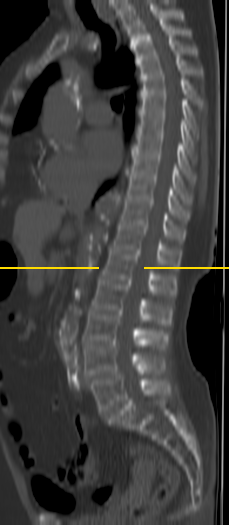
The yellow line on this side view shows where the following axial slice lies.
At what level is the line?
The line runs through the body of L1.
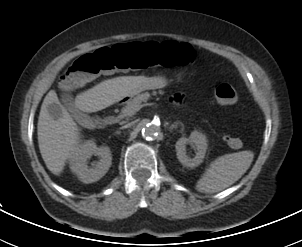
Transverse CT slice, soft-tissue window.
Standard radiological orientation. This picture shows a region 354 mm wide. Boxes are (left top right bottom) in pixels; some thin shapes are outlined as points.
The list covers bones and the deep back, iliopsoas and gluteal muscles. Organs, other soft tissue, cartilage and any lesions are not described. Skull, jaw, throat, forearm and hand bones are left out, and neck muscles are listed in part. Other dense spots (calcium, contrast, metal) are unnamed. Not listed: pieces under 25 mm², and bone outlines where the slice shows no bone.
Part of T12 at (140 198 145 206). L1 vertebra: (124 144 165 193). The left 10th rib is at (265 120 270 142). The left 11th rib is at (216 186 238 198). Left 12th rib: (175 186 187 190). The right 10th rib is at (28 114 32 139). The right 11th rib is at (53 184 71 196). The right 12th rib is at (104 189 111 194). Left deep back muscles at (150 187 198 217). The right deep back muscles are at (81 193 136 217).